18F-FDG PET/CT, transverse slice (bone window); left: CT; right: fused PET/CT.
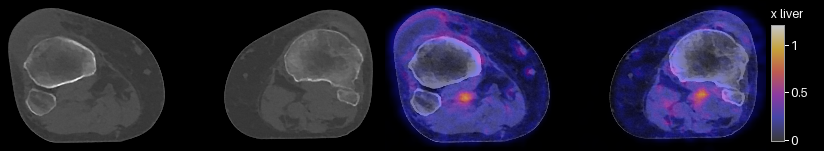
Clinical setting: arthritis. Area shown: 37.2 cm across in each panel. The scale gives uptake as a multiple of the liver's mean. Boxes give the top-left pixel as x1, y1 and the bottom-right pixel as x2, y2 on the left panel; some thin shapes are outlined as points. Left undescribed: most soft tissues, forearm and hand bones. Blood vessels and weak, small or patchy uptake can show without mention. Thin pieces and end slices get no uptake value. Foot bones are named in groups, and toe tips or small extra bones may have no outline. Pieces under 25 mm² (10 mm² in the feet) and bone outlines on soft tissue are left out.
At or near the knees.
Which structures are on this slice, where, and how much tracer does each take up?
Anatomy and uptake:
Left fibula: x1=337 y1=87 x2=360 y2=105; mean uptake 0.2 times the liver's
Right fibula: x1=27 y1=89 x2=55 y2=115; mean uptake 0.1 times the liver's
Left tibia: x1=285 y1=29 x2=363 y2=89; mean uptake 0.1 times the liver's
Right tibia: x1=23 y1=35 x2=96 y2=88; mean uptake 0.1 times the liver's